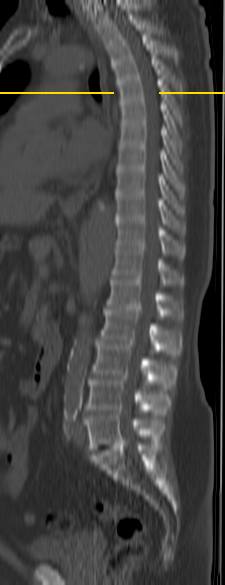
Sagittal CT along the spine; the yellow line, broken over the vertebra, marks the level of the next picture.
The line crosses the T5 vertebral body.
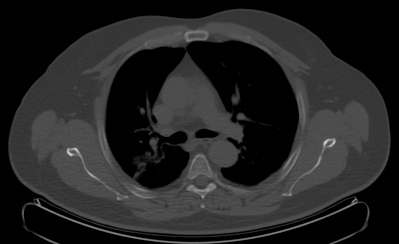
CT, axial slice, bone window.
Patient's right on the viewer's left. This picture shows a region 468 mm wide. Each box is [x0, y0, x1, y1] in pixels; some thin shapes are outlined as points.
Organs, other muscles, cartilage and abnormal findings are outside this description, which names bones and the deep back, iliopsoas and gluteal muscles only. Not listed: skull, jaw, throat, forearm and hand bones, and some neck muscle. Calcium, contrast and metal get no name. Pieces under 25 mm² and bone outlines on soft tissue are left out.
| Structure | Location |
|---|---|
| T5 vertebra | [188, 155, 212, 178] and [186, 184, 215, 197] |
| left 3rd rib | [258, 46, 271, 54] |
| left 4th rib | [297, 93, 304, 125] |
| left 5th rib | [280, 148, 300, 179] |
| left 6th rib | [214, 174, 251, 193] |
| right 4th rib | [99, 124, 110, 164] |
| right 5th rib | [131, 186, 152, 197] |
| sternum | [185, 30, 207, 41] |
| left scapula | outline 328,138 333,138 335,140 334,144 327,147 323,151 318,164 294,184 290,195 283,195 301,175 314,166 321,152 323,141 |
| right scapula | outline 72,147 78,149 86,168 94,176 113,190 127,197 118,199 112,190 92,177 86,171 78,156 71,156 67,153 66,150 |
| left deep back muscles | [207, 190, 238, 209] |
| right deep back muscles | [168, 193, 198, 211] |